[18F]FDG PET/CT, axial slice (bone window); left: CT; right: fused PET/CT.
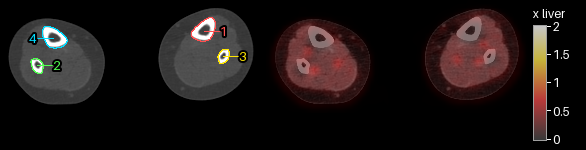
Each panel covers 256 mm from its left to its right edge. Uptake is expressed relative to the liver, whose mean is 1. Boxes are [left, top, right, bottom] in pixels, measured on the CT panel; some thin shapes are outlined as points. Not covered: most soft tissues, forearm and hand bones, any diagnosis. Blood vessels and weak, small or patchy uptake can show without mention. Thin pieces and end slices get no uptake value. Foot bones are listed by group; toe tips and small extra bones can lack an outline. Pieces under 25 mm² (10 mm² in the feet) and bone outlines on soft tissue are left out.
Lower legs.
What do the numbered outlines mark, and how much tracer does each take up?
1: left tibia, mean uptake 0.1 times the liver's
2: right fibula
3: left fibula
4: right tibia, mean uptake 0.1 times the liver's